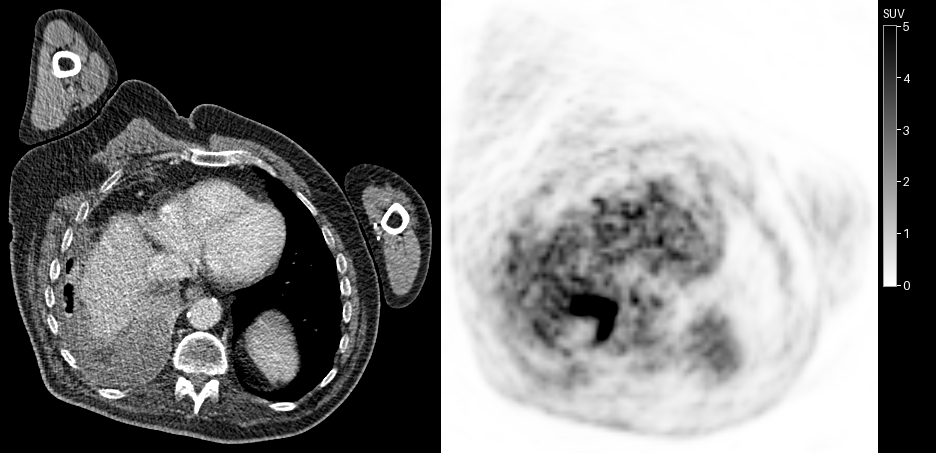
18F-FDG PET/CT, transverse slice; left: CT; right: PET, darker meaning more uptake.
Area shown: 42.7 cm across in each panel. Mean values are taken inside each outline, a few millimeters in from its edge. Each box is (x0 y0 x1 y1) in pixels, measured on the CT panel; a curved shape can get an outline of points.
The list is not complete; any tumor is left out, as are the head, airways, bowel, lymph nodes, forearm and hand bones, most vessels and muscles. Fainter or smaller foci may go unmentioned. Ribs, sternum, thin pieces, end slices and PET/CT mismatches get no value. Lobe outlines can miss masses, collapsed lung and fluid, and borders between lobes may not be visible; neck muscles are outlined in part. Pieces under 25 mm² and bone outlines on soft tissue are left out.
Level of the lung bases and upper abdomen.
Liver (79 215 152 339): SUVmean about 3.2. Left lower lobe, (233 272 341 401), SUVmean about 0.5. Left upper lobe outline 256,169 278,180 310,212 335,261 338,285 319,284 295,274 277,273 288,237 288,223 282,209 270,196 265,178: SUVmean about 0.3. The spleen is at (246 320 296 381), SUVmean about 2.6. The myocardium is at outline 251,200 269,201 275,205 284,215 287,236 278,259 269,270 255,279 233,280 228,274 252,268 270,251 276,237 276,220 264,208 256,208 232,227 211,228 206,221, SUVmean about 2.4. Left atrium at (206 251 227 274). Right atrium (139 200 196 264): SUVmean about 3.0. Left ventricle, (202 209 276 273), SUVmean about 2.6. Right ventricle, (174 178 253 225), SUVmean about 2.7. Aorta (188 297 222 328): SUVmean about 2.6. Inferior vena cava (146 254 192 279): SUVmean about 2.7. The left deep back muscles are at (205 395 250 422), SUVmean about 0.4. Right deep back muscles, (140 389 188 417), SUVmean about 0.8. Left humerus (380 203 409 233): SUVmean about 0.8. Right humerus, (52 51 80 77), SUVmean about 0.3. Sternum at (192 154 228 166). Vertebrae (parts of two levels) (174 332 225 373) and (176 378 192 399) and (206 380 218 399) and (183 386 213 408): SUVmean about 2.0. The right ribs are at (100 172 119 191) and (76 203 87 220) and (62 229 71 250) and (51 260 59 279) and (46 288 53 305) and (48 317 56 333) and (62 351 76 367) and (100 389 124 397). The left ribs are at (299 194 316 214) and (322 228 333 245) and (337 255 345 271) and (340 280 350 294) and (342 303 350 321) and (340 335 347 351) and (320 369 335 385) and (270 403 293 410).
There is also increased uptake at (128 294 176 339) (peak over SUV 5, where the scale ends).